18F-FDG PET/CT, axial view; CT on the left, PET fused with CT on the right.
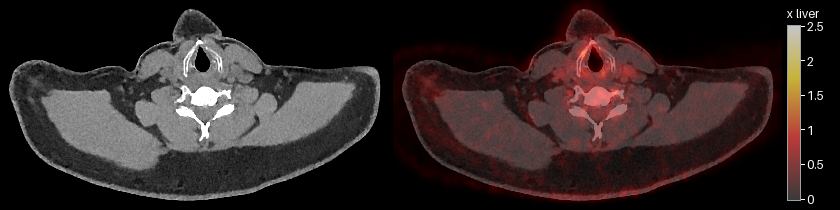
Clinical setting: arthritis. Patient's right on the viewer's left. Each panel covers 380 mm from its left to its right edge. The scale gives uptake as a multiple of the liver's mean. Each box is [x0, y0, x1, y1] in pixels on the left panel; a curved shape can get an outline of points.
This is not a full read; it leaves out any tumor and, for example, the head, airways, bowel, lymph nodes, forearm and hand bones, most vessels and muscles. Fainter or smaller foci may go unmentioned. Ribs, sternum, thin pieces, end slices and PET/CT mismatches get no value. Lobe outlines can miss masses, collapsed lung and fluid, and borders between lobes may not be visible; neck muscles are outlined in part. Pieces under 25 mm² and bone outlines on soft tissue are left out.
Level of the lower cervical spine.
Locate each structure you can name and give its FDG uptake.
Structures:
- Right lobe of the thyroid: [176, 67, 181, 77]
- Left paraspinal muscles (part): [212, 119, 240, 144]; about 0.2 x liver
- Right paraspinal muscles (part): [167, 122, 194, 144]; about 0.1 x liver
- Cervical vertebrae (parts of two levels): [179, 87, 219, 106] and [217, 102, 236, 112] and [176, 107, 193, 113] and [217, 111, 227, 115] and [179, 113, 193, 116]; about 0.8 x liver